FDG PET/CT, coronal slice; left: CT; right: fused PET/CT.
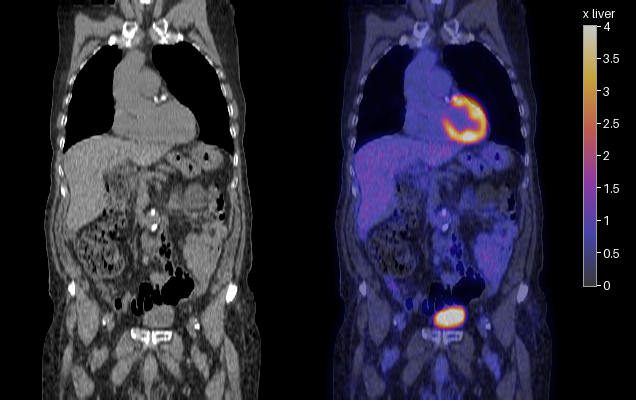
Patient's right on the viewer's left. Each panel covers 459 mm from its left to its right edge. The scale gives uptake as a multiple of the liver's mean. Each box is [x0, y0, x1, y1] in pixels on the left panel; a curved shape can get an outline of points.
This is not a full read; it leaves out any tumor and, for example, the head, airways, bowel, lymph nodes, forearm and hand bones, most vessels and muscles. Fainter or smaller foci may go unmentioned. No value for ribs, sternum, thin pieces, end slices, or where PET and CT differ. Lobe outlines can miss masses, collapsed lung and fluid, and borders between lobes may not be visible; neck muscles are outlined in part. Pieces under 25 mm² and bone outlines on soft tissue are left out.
The plane lies in the front part of the trunk.
[{"structure": "bladder", "location": "[143, 306, 173, 327]", "uptake": "peak above the display maximum of 4 x liver"}, {"structure": "liver", "location": "[64, 134, 168, 230]", "uptake": "mean uptake on this slice 1.0 times the whole liver's mean"}, {"structure": "lower lobe of the left lung", "location": "[201, 106, 232, 152]", "uptake": "about 0.2 x liver"}, {"structure": "lower lobe of the right lung", "location": "[64, 122, 111, 149]", "uptake": "about 0.2 x liver"}, {"structure": "middle lobe of the right lung", "location": "[67, 87, 112, 130]", "uptake": "about 0.2 x liver"}, {"structure": "upper lobe of the left lung", "location": "[152, 44, 225, 127]", "uptake": "about 0.2 x liver"}, {"structure": "upper lobe of the right lung", "location": "[74, 47, 121, 86]", "uptake": "about 0.2 x liver"}, {"structure": "pancreas", "location": "[133, 172, 147, 202] and [157, 162, 174, 171]", "uptake": "about 0.7 x liver"}, {"structure": "stomach with its contents", "location": "[166, 144, 222, 171]", "uptake": "about 0.8 x liver"}, {"structure": "heart muscle", "location": "outline 167,100 178,100 179,103 183,103 184,106 188,106 194,112 197,133 188,143 166,143 165,140 160,140 160,137 153,133 152,128 149,127 148,122 153,122 168,137 189,136 192,130 192,122 183,108 178,108 177,105 171,105 170,108 157,108 159,103 166,103", "uptake": "about 3.2 x liver"}, {"structure": "right atrium", "location": "[112, 103, 141, 136]", "uptake": "about 0.8 x liver"}, {"structure": "left ventricle", "location": "[148, 106, 191, 136]", "uptake": "about 1.7 x liver"}, {"structure": "right ventricle", "location": "[135, 122, 159, 143]", "uptake": "about 0.8 x liver"}, {"structure": "aorta", "location": "[114, 50, 147, 115] and [147, 209, 159, 230]", "uptake": "about 0.7 x liver"}, {"structure": "left external iliac or femoral artery", "location": "[190, 319, 199, 330]"}, {"structure": "right external iliac or femoral artery", "location": "[102, 312, 111, 324]"}, {"structure": "left external iliac or femoral vein", "location": "[187, 322, 197, 355]"}, {"structure": "right external iliac or femoral vein", "location": "[107, 319, 113, 333]"}, {"structure": "right femoral vein", "location": "[102, 347, 104, 352]"}, {"structure": "portal or splenic vein", "location": "[142, 172, 165, 180] and [122, 162, 124, 165]"}, {"structure": "pulmonary artery", "location": "[138, 72, 159, 96]", "uptake": "about 0.8 x liver"}, {"structure": "left iliopsoas muscle", "location": "[202, 291, 224, 346]", "uptake": "about 0.3 x liver"}, {"structure": "right iliopsoas muscle", "location": "[77, 294, 100, 343]", "uptake": "about 0.4 x liver"}, {"structure": "left pubis", "location": "[152, 331, 170, 343]", "uptake": "about 0.6 x liver"}, {"structure": "left iliac bone", "location": "[226, 284, 236, 302]"}, {"structure": "right pubis", "location": "[131, 328, 148, 343]"}, {"structure": "right iliac bone", "location": "[69, 281, 74, 296]"}, {"structure": "left clavicle", "location": "[154, 19, 167, 36]", "uptake": "about 0.4 x liver"}, {"structure": "right clavicle", "location": "[122, 25, 137, 40]", "uptake": "about 0.6 x liver"}, {"structure": "right ribs", "location": "[109, 37, 114, 43] and [94, 50, 97, 52] and [81, 62, 85, 68] and [70, 75, 74, 83] and [67, 94, 71, 102] and [61, 116, 66, 124] and [60, 137, 63, 149] and [59, 166, 62, 174] and [61, 184, 63, 193]"}, {"structure": "left ribs", "location": "[172, 34, 181, 40] and [193, 44, 198, 49] and [206, 56, 211, 65] and [217, 72, 222, 77] and [221, 84, 225, 96] and [228, 106, 232, 115] and [230, 128, 235, 136] and [234, 153, 237, 165] and [232, 178, 236, 186]"}]